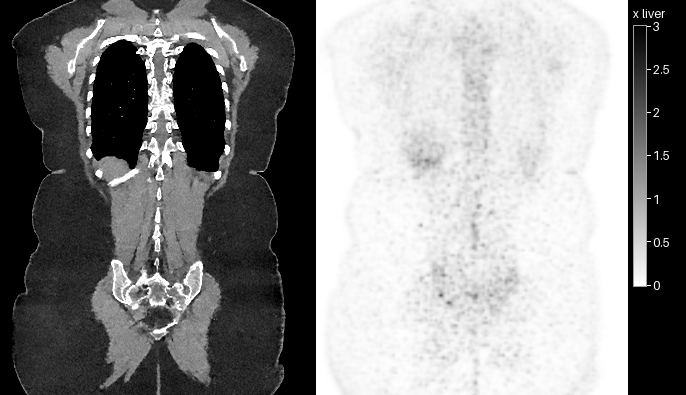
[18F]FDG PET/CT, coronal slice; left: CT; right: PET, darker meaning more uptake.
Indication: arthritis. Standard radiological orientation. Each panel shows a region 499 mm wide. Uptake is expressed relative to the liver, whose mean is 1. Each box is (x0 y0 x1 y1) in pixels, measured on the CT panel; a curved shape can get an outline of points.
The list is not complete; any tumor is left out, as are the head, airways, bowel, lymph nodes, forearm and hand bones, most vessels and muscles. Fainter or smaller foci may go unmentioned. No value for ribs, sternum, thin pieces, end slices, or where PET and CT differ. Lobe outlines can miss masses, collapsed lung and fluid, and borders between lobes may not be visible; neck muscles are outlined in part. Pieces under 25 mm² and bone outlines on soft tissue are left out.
The plane lies in the back part of the trunk.
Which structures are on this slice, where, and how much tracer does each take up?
Structures:
Liver: (100 156 126 178)
Left lower lobe: (173 42 224 168); mean uptake 0.2 times the liver's
Right lower lobe: (91 56 146 165); mean uptake 0.3 times the liver's
Right upper lobe: (96 39 139 69); mean uptake 0.2 times the liver's
Left deep back muscles: (161 164 199 274) and (160 15 179 36); mean uptake 0.2 times the liver's
Right deep back muscles: (113 171 156 274) and (135 15 154 38); mean uptake 0.3 times the liver's
Left gluteus maximus: (169 276 218 376); mean uptake 0.2 times the liver's
Right gluteus maximus: (93 279 148 371); mean uptake 0.2 times the liver's
Left ilium: (183 260 202 301); mean uptake 0.6 times the liver's
Right ilium: (110 257 129 301); mean uptake 0.5 times the liver's
Sacrum and coccyx: (126 269 188 309) and (152 329 165 339) and (154 257 158 269) and (166 317 177 326); mean uptake 0.6 times the liver's
Left scapula: outline 212,17 215,23 234,40 237,50 243,55 246,65 244,69 241,69 240,56 236,53 233,42 228,36 218,33 213,24
Right scapula: outline 99,17 103,20 102,23 95,33 78,47 74,68 72,71 69,71 68,62 74,58 77,44 93,31
Vertebrae (parts of 15 levels): (155 17 158 23) and (152 27 162 35) and (138 32 178 46) and (146 47 153 54) and (161 47 173 54) and (164 60 167 74) and (149 61 153 76) and (149 77 168 91) and (151 92 170 105) and (151 107 171 118) and (151 121 156 130) and (166 122 170 130) and (147 137 157 154) and (163 137 174 161) and (147 155 153 166) and (168 156 171 166) and (154 166 163 178) and (157 187 160 198) and (154 207 159 220) and (152 224 159 238) and (154 239 159 250); mean uptake 0.6 times the liver's
Right ribs: outline 126,35 135,35 137,36 137,40 135,41 125,38 117,38 114,41 110,41 109,43 101,46 99,49 103,41 111,39 112,37 121,37 and (137 47 144 54) and (93 57 97 65) and (145 59 149 68) and (89 74 93 83) and (147 74 150 83) and (147 90 150 95) and (87 91 91 101) and (148 104 151 110) and (85 107 89 116) and (146 117 150 129) and (85 126 89 135) and (141 141 146 149) and (86 149 91 158) and outline 135,167 137,169 137,173 129,176 126,180 122,180 114,185 108,184 108,182 119,179 120,177 127,174 130,170 133,170 and (96 170 100 176)
Left ribs: (185 32 204 39) and (174 46 182 54) and (208 50 217 56) and (168 59 174 68) and (216 65 223 75) and (167 72 171 83) and (222 82 227 93) and (169 89 171 95) and (225 100 229 110) and (171 104 173 111) and (171 119 176 128) and (225 121 229 129) and (175 142 182 150) and (225 145 229 154) and (216 171 220 179)